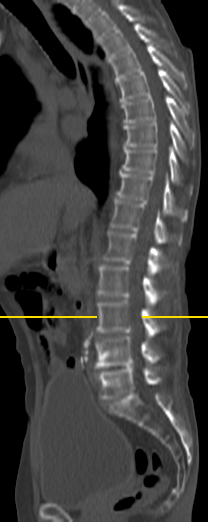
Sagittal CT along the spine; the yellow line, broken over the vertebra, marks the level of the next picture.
The slice is at L3.
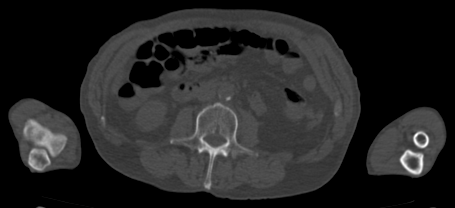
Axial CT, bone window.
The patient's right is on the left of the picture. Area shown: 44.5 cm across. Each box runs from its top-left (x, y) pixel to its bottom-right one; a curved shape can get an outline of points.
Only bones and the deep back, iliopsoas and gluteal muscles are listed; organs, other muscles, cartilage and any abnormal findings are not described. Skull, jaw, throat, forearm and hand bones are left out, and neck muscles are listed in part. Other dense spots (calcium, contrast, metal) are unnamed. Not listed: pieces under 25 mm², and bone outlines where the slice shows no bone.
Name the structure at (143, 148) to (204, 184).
Right deep back muscles.
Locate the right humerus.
At (22, 119) to (66, 157).
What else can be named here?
Left psoas: (240, 111) to (256, 144)
Right psoas: (173, 107) to (192, 135)
Left deep back muscles: (216, 156) to (281, 187)
L3 vertebra: outline (214, 104) (224, 105) (235, 113) (236, 143) (252, 154) (217, 154) (213, 159) (208, 189) (203, 182) (210, 155) (205, 150) (199, 152) (196, 147) (171, 143) (171, 139) (190, 138) (196, 132) (197, 114)